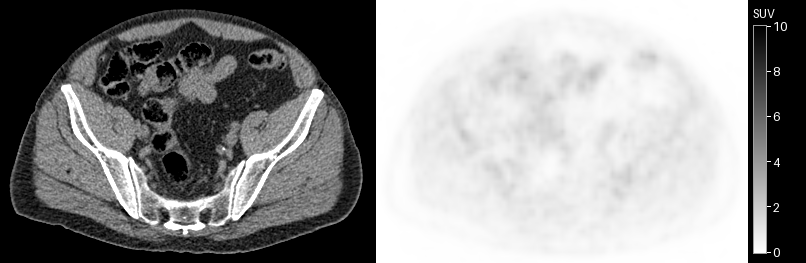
PET/CT with FDG, axial view; CT on the left, PET in inverted gray scale on the right.
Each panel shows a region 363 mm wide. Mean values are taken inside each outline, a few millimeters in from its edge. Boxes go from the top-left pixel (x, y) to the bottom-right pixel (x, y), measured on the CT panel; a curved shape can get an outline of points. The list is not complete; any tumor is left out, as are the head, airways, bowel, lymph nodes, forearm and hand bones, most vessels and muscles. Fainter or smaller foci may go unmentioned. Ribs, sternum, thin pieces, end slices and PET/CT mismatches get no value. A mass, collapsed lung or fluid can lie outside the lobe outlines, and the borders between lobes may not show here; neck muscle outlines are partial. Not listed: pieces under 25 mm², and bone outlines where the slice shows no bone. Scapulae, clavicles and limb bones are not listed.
Pelvic level.
Left iliac artery at (231, 122) to (239, 128). The right iliac artery is at (136, 120) to (139, 127). Left iliac vein at (225, 129) to (238, 145). Right iliac vein at (137, 125) to (149, 138). The left gluteus maximus is at outline (326, 184) (337, 184) (337, 195) (333, 196) (329, 208) (309, 212) (300, 220) (264, 224) (263, 228) (255, 228) (254, 233) (234, 233) (247, 217) (254, 217) (259, 209) (267, 209) (268, 204) (300, 200) (301, 196) (317, 192), mean SUV 0.5. Right gluteus maximus outline (35, 175) (46, 175) (51, 184) (63, 184) (68, 192) (80, 192) (81, 196) (104, 204) (105, 209) (125, 213) (129, 224) (134, 225) (138, 233) (118, 233) (117, 228) (101, 224) (100, 220) (89, 220) (80, 212) (51, 208) (51, 204) (43, 203) (39, 192) (35, 191): mean SUV 0.5. The left gluteus medius is at (264, 117) to (342, 199), mean SUV 0.8. The right gluteus medius is at (35, 109) to (109, 195), mean SUV 0.7. Left gluteus minimus outline (318, 105) (329, 105) (329, 120) (325, 121) (317, 145) (305, 149) (300, 158) (284, 162) (284, 154) (296, 150) (305, 141) (309, 125) (314, 124) (314, 109): mean SUV 0.8. The right gluteus minimus is at outline (56, 96) (63, 100) (63, 112) (67, 113) (71, 133) (80, 138) (80, 145) (92, 154) (92, 162) (85, 158) (84, 153) (68, 149) (64, 138) (56, 133) (56, 117) (51, 116) (51, 100), mean SUV 0.9. Left iliopsoas muscle, (239, 88) to (308, 153), mean SUV 0.8. Right iliopsoas muscle (76, 88) to (134, 149): mean SUV 0.8. Left pelvic bone outline (313, 89) (319, 89) (323, 96) (315, 106) (303, 141) (270, 168) (249, 207) (233, 219) (234, 194) (245, 162) (251, 155) (269, 151) (284, 138) (310, 102): mean SUV 1.2. Right pelvic bone outline (63, 85) (72, 88) (90, 130) (108, 148) (126, 157) (135, 191) (135, 215) (130, 215) (120, 204) (102, 163) (74, 133): mean SUV 1.3. Sacrum, outline (131, 163) (141, 169) (150, 191) (162, 199) (180, 203) (216, 196) (225, 188) (230, 172) (241, 166) (233, 185) (229, 218) (222, 224) (210, 225) (213, 208) (203, 207) (198, 219) (204, 227) (198, 230) (188, 228) (183, 233) (182, 228) (168, 228) (163, 224) (170, 221) (170, 212) (164, 205) (159, 205) (155, 208) (158, 222) (150, 224) (139, 216), mean SUV 0.8.